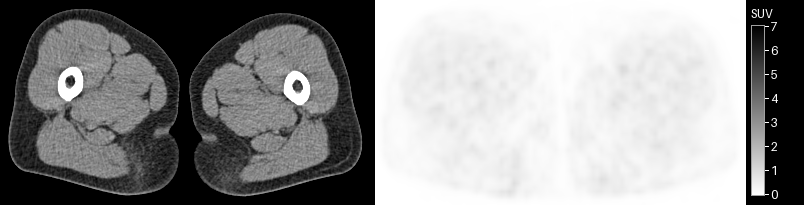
[18F]FDG PET/CT, transverse slice; left: CT; right: PET, darker meaning more uptake.
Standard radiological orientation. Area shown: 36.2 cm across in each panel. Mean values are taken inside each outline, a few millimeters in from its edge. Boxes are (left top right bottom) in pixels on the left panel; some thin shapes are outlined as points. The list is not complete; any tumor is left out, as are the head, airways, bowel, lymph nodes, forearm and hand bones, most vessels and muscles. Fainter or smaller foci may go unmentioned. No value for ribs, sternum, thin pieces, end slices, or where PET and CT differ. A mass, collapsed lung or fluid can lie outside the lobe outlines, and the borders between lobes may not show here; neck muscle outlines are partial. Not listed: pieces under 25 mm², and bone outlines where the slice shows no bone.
Level of the upper thighs, below the pelvic bones.
Outlined structures:
Left gluteus maximus: (251 121 324 175); SUVmean about 0.4
Right gluteus maximus: (44 119 123 173); SUVmean about 0.4
Left femur: (284 71 309 104); SUVmean about 0.6
Right femur: (58 67 82 100); SUVmean about 0.5